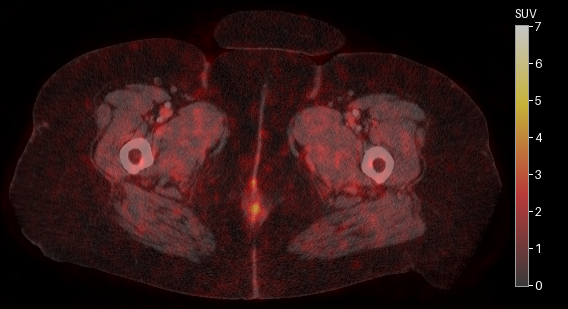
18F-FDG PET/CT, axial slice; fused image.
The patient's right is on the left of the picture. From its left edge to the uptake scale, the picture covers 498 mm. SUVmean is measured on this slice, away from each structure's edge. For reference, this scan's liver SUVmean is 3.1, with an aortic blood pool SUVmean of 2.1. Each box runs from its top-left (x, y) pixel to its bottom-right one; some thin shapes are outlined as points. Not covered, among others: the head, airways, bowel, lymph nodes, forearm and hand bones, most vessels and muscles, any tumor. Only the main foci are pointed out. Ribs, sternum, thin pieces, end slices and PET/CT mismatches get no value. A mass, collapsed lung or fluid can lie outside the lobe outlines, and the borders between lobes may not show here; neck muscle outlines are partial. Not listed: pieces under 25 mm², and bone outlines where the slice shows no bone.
Level of the upper thighs, below the pelvic bones.
Outlined structures:
- Left gluteus maximus: (296, 195) to (415, 257); SUVmean 0.9
- Right gluteus maximus: (112, 187) to (211, 256); SUVmean 0.8
- Left femur: (362, 146) to (393, 182); SUVmean 1.4
- Right femur: (120, 138) to (152, 173); SUVmean 1.3